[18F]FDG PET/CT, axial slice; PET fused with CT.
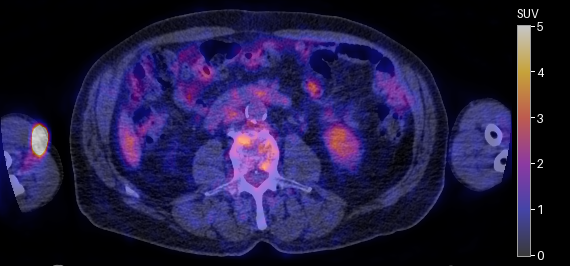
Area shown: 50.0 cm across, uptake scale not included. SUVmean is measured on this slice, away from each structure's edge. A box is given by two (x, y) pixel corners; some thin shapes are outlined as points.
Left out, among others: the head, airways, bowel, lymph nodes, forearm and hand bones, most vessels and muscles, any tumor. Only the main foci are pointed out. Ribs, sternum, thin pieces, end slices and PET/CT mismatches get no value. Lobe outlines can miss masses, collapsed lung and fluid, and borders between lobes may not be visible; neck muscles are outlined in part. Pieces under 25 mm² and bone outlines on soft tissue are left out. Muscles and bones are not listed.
The slice passes through the abdomen.
| Structure | Location | Uptake |
|---|---|---|
| left kidney | (323, 127)-(360, 165) | mean SUV 2.5 |
| liver | (118, 110)-(140, 166) | mean SUV 2.1 |
| aorta | (246, 101)-(267, 122) | mean SUV 1.4 |
| IVC | (224, 110)-(243, 122) | - |
Focal uptake at the level of the abdomen, 21 cm right of the midline, at (32, 125)-(47, 154): peak above the display maximum of SUV 5.